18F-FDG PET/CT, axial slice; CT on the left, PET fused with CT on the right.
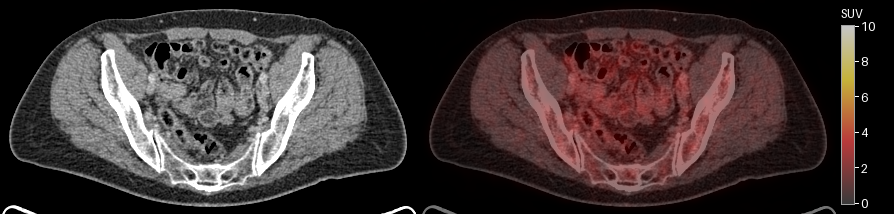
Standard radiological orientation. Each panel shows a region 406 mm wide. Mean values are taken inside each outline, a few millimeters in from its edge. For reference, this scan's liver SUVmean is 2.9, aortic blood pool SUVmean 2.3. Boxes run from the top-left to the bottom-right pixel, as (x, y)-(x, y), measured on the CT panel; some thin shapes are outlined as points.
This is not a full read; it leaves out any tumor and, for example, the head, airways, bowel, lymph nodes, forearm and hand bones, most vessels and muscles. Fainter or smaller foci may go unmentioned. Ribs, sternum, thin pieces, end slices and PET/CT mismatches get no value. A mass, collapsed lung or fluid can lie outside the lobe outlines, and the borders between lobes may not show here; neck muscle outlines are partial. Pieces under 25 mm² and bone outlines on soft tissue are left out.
Pelvic level.
Left external iliac artery: (259, 71)-(266, 83). Right external iliac artery at (149, 73)-(155, 81). The left external iliac vein is at (258, 82)-(268, 103). The right external iliac vein is at (146, 82)-(154, 93). Left gluteus maximus, outline (340, 128) (354, 134) (348, 144) (316, 155) (282, 177) (267, 178) (272, 168) (283, 161) (295, 145), SUVmean about 0.8. Right gluteus maximus, outline (64, 122) (83, 124) (112, 137) (130, 156) (162, 174) (165, 181) (133, 172) (78, 146) (62, 130), SUVmean about 0.8. Left gluteus medius, (298, 51)-(362, 135), SUVmean about 1.1. The right gluteus medius is at outline (72, 51) (78, 53) (81, 93) (121, 130) (123, 136) (91, 121) (73, 123) (56, 115) (52, 101) (53, 84) (59, 64), SUVmean about 0.9. Left gluteus minimus (301, 51)-(332, 115): SUVmean about 0.9. Right gluteus minimus (81, 47)-(115, 118): SUVmean about 0.8. The left iliopsoas is at (267, 36)-(312, 96), SUVmean about 1.0. Right iliopsoas, (104, 36)-(146, 96), SUVmean about 1.0. The left ilium is at outline (303, 53) (311, 54) (314, 59) (311, 98) (295, 117) (282, 152) (258, 173) (256, 159) (261, 134) (270, 129) (276, 105) (300, 72), SUVmean about 1.8. Right ilium, outline (107, 50) (114, 53) (118, 75) (137, 102) (143, 126) (152, 131) (158, 154) (157, 167) (139, 157) (118, 113) (102, 89) (101, 56), SUVmean about 1.6. Sacrum, outline (155, 133) (162, 137) (176, 158) (190, 165) (232, 164) (243, 157) (258, 136) (255, 175) (249, 175) (243, 184) (230, 184) (209, 192) (188, 183) (172, 183) (169, 173) (161, 169), SUVmean about 1.5.